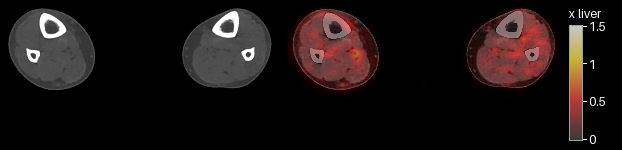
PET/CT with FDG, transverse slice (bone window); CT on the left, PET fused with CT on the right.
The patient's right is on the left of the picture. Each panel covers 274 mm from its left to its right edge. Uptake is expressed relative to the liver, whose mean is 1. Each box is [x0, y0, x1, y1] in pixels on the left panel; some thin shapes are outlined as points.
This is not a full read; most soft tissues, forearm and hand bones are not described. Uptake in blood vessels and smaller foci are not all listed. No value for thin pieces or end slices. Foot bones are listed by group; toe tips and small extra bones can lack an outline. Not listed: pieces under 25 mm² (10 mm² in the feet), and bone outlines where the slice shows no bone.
The slice passes through the lower legs.
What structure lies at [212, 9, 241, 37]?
Left tibia, mean uptake 0.1 times the liver's.
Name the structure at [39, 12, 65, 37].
Right tibia, mean uptake 0.1 times the liver's.
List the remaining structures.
Left fibula: [242, 46, 254, 60]
Right fibula: [25, 47, 39, 62]